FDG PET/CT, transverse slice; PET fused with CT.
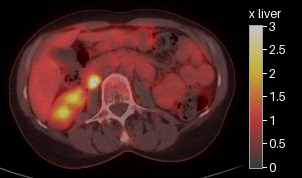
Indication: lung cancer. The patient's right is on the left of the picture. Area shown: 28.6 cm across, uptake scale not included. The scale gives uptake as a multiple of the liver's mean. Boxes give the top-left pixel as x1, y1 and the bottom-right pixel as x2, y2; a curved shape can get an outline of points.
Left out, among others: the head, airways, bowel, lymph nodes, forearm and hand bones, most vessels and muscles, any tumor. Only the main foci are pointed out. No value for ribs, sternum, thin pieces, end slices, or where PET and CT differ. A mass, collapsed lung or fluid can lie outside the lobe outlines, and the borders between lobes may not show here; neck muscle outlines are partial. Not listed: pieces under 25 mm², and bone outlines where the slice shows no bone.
Abdomen.
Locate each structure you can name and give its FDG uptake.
Outlined structures:
- Gallbladder: x1=48 y1=47 x2=75 y2=67; mean uptake 0.4 times the liver's
- Right kidney: x1=49 y1=89 x2=84 y2=127; mean uptake 1.8 times the liver's
- Liver: outline 113,29 124,30 126,34 93,42 77,37 68,47 52,46 48,49 48,57 60,70 61,83 53,96 47,119 39,119 31,107 29,79 32,63 44,41 50,36 68,31 75,30 83,34; here 1.0 times the whole liver's mean
- Stomach: x1=96 y1=32 x2=148 y2=49; mean uptake 0.8 times the liver's
- Aorta: x1=119 y1=61 x2=134 y2=72
- Left deep back muscles: x1=130 y1=114 x2=175 y2=149; mean uptake 0.2 times the liver's
- Right deep back muscles: x1=70 y1=125 x2=119 y2=151; mean uptake 0.3 times the liver's
- Left psoas: x1=134 y1=81 x2=151 y2=103
- Right psoas: x1=87 y1=86 x2=97 y2=111
- Vertebrae (parts of two levels): x1=86 y1=74 x2=144 y2=124 and x1=121 y1=134 x2=127 y2=140; mean uptake 0.7 times the liver's
- Right ribs: x1=24 y1=87 x2=26 y2=98 and x1=37 y1=121 x2=45 y2=127
- Left ribs: x1=218 y1=75 x2=221 y2=85 and x1=200 y1=109 x2=208 y2=116
Increased uptake in or close to the right kidney lies at x1=58 y1=108 x2=67 y2=116 and x1=68 y1=93 x2=77 y2=101; brightest of these: peak uptake 2.5 times the liver's mean.
There is increased uptake at x1=89 y1=76 x2=99 y2=87 (peak above 3 times the liver's mean, the top of the scale).